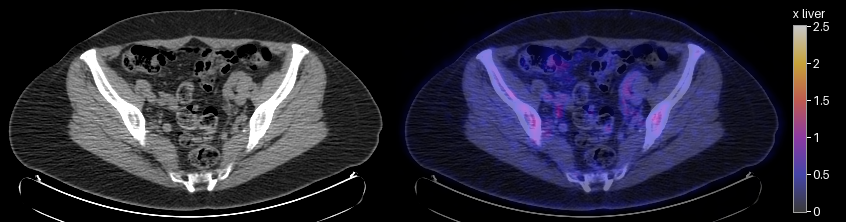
PET/CT with FDG, transverse slice; left: CT; right: fused PET/CT.
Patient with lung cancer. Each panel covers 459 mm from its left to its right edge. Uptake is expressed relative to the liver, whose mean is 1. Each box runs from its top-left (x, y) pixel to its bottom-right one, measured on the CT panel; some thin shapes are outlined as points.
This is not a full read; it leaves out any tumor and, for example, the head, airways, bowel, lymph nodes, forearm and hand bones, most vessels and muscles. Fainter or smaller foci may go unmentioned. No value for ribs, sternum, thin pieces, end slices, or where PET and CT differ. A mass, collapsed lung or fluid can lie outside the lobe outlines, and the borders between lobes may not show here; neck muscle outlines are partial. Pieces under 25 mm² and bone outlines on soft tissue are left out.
Pelvis.
Outlined structures:
- Left iliac vein: (234, 95) to (244, 105)
- Right iliac vein: (148, 95) to (155, 103)
- Left gluteus maximus: outline (314, 115) (324, 128) (324, 134) (318, 141) (243, 182) (230, 181) (231, 173) (239, 165) (266, 150) (295, 126); mean uptake 0.2 times the liver's
- Right gluteus maximus: outline (75, 116) (85, 120) (104, 137) (125, 146) (159, 167) (167, 175) (168, 183) (159, 184) (128, 171) (82, 146) (71, 132) (71, 122); mean uptake 0.3 times the liver's
- Left gluteus medius: outline (313, 60) (320, 64) (324, 78) (318, 104) (311, 112) (274, 135) (272, 130) (278, 118) (304, 86) (308, 65); mean uptake 0.3 times the liver's
- Right gluteus medius: outline (70, 73) (76, 75) (91, 99) (128, 134) (128, 140) (108, 134) (75, 110) (66, 85); mean uptake 0.4 times the liver's
- Left gluteus minimus: outline (303, 65) (307, 66) (303, 86) (288, 103) (279, 108) (279, 104) (291, 90)
- Right gluteus minimus: outline (82, 64) (119, 118) (108, 113) (87, 91) (80, 72)
- Left iliopsoas: outline (288, 53) (292, 57) (291, 67) (267, 100) (257, 104) (236, 92) (235, 81) (239, 76) (245, 75) (259, 86) (268, 75) (282, 66); mean uptake 0.3 times the liver's
- Right iliopsoas: (103, 67) to (149, 106); mean uptake 0.3 times the liver's
- Left ilium: outline (295, 44) (302, 46) (307, 53) (298, 64) (292, 87) (273, 110) (264, 133) (249, 149) (250, 120) (254, 112) (285, 80) (293, 62) (292, 46); mean uptake 0.7 times the liver's
- Right ilium: outline (88, 50) (94, 50) (95, 60) (113, 90) (142, 115) (145, 130) (143, 144) (132, 135) (120, 112) (99, 90) (89, 66) (81, 58); mean uptake 0.7 times the liver's
- Sacrum: outline (228, 166) (230, 169) (227, 175) (217, 179) (210, 190) (207, 190) (206, 181) (199, 181) (193, 184) (196, 186) (195, 190) (190, 191) (183, 182) (174, 181) (170, 175) (181, 173) (181, 179) (187, 181) (189, 174) (210, 173) (211, 177) (216, 179) (217, 171)